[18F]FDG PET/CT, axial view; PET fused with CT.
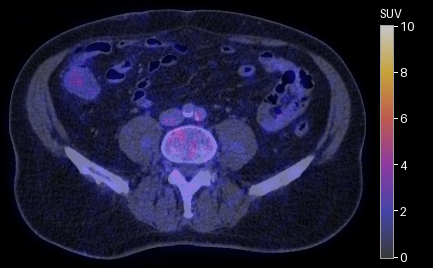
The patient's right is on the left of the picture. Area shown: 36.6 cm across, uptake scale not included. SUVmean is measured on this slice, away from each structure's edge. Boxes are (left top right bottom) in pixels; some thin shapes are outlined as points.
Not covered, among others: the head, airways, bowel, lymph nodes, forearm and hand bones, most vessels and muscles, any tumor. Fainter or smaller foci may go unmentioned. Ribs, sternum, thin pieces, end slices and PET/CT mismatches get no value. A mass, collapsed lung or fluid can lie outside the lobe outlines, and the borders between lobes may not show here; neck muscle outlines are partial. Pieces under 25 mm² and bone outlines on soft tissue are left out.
Lower abdomen, at the iliac crests.
On this slice:
Left common iliac artery: (194 107 207 120)
Right common iliac artery: (182 104 193 117)
Inferior vena cava: (160 109 182 124); SUVmean about 2.2
Left deep back muscles: (195 187 247 229); SUVmean about 0.9
Right deep back muscles: (129 182 179 228); SUVmean about 1.2
Right gluteus medius: (85 178 110 195)
Left psoas: (217 119 254 168); SUVmean about 1.2
Right psoas: (122 116 159 163); SUVmean about 1.1
Left ilium: outline 309,155 313,158 298,177 264,194 249,195 252,185 273,178; SUVmean about 1.4
Right ilium: outline 65,145 101,169 119,176 127,184 127,194 120,194 104,181 81,172 66,155; SUVmean about 1.5
Vertebrae (parts of two levels): (162 125 216 163) and outline 174,172 179,173 188,184 198,173 204,173 210,181 202,184 191,195 190,217 185,215 182,192 168,180 and (206 172 214 178); SUVmean about 2.5